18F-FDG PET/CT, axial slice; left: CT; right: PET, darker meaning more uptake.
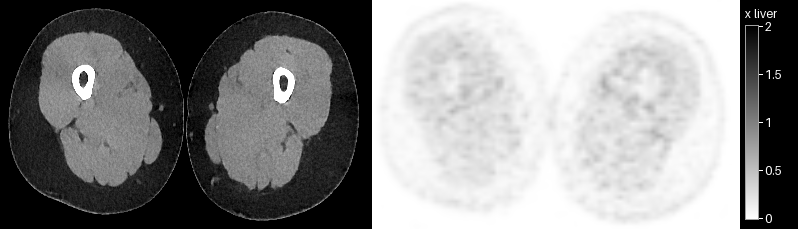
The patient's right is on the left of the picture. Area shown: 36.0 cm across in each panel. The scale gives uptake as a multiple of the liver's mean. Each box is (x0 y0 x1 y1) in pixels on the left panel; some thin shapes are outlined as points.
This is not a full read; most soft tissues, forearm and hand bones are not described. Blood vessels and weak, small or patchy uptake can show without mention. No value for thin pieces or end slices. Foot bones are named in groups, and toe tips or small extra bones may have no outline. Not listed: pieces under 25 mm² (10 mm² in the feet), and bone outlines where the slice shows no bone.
Thighs.
The left femur is at (272 66 294 101), about 0.2 x liver. Right femur (73 62 95 98): about 0.2 x liver.